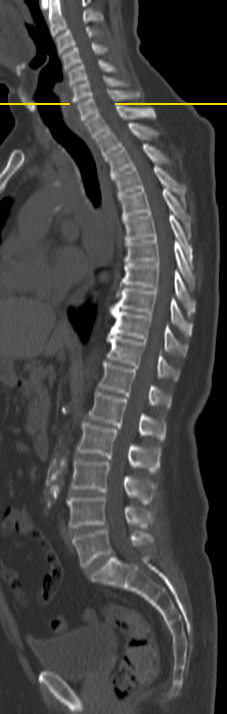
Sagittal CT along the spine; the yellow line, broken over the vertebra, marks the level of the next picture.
The line crosses the C7 vertebral body.
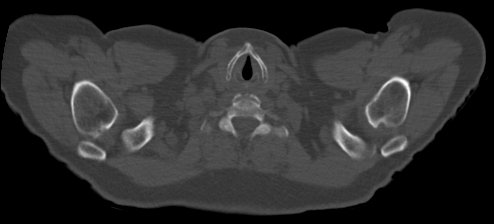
Transverse CT slice, bone window.
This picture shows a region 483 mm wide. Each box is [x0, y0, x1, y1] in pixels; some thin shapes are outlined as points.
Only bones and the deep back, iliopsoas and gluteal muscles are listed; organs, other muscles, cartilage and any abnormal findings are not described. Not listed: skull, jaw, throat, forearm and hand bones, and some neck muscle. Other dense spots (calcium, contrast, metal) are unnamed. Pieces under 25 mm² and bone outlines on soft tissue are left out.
C7 at outline 238,100 257,102 261,110 279,118 272,118 267,113 263,114 262,121 254,116 232,116 230,121 236,131 235,136 218,124 228,115 232,103 and [251, 124, 270, 136] and [209, 111, 222, 115]. Part of T1 at [268, 125, 287, 136] and [201, 124, 210, 130]. Left clavicle at [333, 122, 375, 159]. Right clavicle at [120, 118, 153, 151]. Left humerus: [364, 74, 410, 130]. Right humerus: [70, 78, 117, 139]. The left scapula is at [380, 130, 406, 156]. Right scapula: [78, 137, 106, 159]. Left paraspinal muscles (part): [251, 137, 280, 169]. Right paraspinal muscles (part) at [204, 134, 234, 164].